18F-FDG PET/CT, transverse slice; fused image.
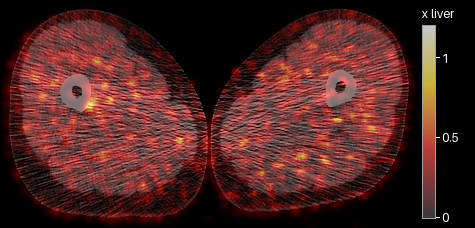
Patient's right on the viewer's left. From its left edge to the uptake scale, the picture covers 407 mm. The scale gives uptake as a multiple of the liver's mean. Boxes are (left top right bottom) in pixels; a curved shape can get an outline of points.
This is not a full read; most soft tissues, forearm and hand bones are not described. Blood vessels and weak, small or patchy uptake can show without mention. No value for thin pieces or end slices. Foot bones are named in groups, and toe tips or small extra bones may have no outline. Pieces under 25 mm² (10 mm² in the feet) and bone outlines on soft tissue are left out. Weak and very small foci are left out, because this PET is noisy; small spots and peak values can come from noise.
Thigh level.
Left femur, (325 69 356 106), mean uptake 0.2 times the liver's. Right femur, (60 73 91 111), mean uptake 0.1 times the liver's.